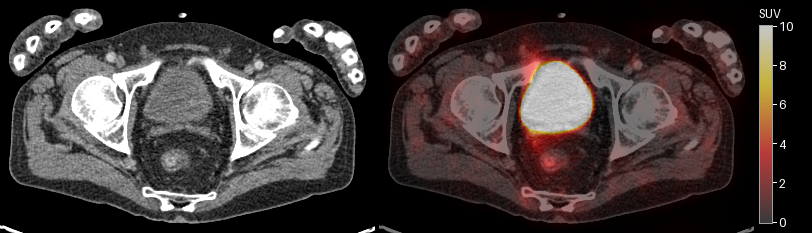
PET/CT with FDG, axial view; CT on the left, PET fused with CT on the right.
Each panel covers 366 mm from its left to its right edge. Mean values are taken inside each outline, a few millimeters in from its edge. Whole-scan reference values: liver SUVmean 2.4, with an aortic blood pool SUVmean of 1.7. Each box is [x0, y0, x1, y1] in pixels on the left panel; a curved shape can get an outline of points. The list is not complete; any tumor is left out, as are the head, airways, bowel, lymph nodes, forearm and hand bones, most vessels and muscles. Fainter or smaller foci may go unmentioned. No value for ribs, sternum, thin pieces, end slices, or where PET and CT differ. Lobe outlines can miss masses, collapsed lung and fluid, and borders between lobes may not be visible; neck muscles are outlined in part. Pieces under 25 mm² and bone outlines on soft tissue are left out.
Pelvic level.
[{"structure": "urinary bladder", "location": "[143, 65, 211, 125]", "uptake": "peak above SUV 10, the top of the scale"}, {"structure": "left femoral artery", "location": "[254, 60, 263, 70]"}, {"structure": "right femoral artery", "location": "[107, 52, 115, 60]"}, {"structure": "left femoral vein", "location": "[244, 64, 253, 74]"}, {"structure": "right femoral vein", "location": "[116, 57, 124, 66]"}, {"structure": "left gluteus maximus", "location": "[220, 154, 329, 200]", "uptake": "SUVmean 0.8"}, {"structure": "right gluteus maximus", "location": "[30, 149, 143, 199]", "uptake": "SUVmean 0.5"}, {"structure": "right gluteus medius", "location": "[25, 109, 59, 150]", "uptake": "SUVmean 0.8"}, {"structure": "right gluteus minimus", "location": "outline 50,104 56,119 75,131 79,135 78,139 62,136 53,130 47,119 47,109"}, {"structure": "left iliopsoas", "location": "[267, 66, 300, 94]", "uptake": "SUVmean 0.8"}, {"structure": "right iliopsoas", "location": "[67, 55, 106, 71]", "uptake": "SUVmean 0.5"}, {"structure": "left hip bone", "location": "outline 193,57 210,58 230,74 252,81 249,90 239,97 239,110 244,111 251,123 272,131 272,139 231,160 236,145 233,98 223,86 217,86 211,80 201,63 188,63", "uptake": "SUVmean 0.2"}, {"structure": "right hip bone around the acetabulum", "location": "outline 157,60 161,63 152,80 140,85 130,98 126,124 129,153 116,150 94,136 87,124 107,120 116,110 119,100 124,100 124,91 110,80 114,74 135,71", "uptake": "SUVmean 0.7"}, {"structure": "sacrum", "location": "[142, 188, 215, 211]", "uptake": "SUVmean 0.9"}, {"structure": "left femur", "location": "[243, 82, 298, 132] and [307, 139, 318, 150]", "uptake": "SUVmean 0.4"}, {"structure": "right femur", "location": "[71, 75, 121, 125]", "uptake": "SUVmean 0.5"}]
On PET there is increased uptake at [140, 60, 214, 138], in or next to the urinary bladder (peak above SUV 10, the top of the scale).